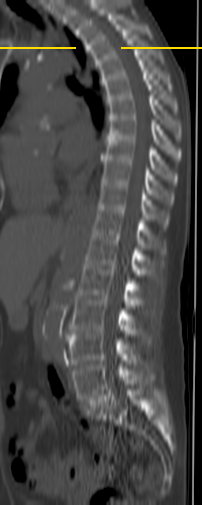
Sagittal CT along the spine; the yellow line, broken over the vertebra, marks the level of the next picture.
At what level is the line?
The slice is at T4.
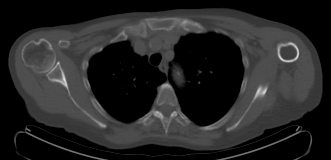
CT, axial slice, bone window.
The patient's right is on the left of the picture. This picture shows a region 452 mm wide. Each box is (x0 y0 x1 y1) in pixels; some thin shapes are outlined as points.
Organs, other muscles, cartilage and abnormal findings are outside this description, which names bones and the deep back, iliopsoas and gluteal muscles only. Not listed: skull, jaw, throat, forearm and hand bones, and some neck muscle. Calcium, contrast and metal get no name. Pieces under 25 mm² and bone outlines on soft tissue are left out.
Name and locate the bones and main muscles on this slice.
[{"structure": "part of T3", "location": "(161 84 170 87)"}, {"structure": "T4 vertebra", "location": "(156 87 176 106) and (154 113 174 132)"}, {"structure": "part of T5", "location": "(170 111 187 126) and (144 118 153 125)"}, {"structure": "left 2nd rib", "location": "(214 27 228 34)"}, {"structure": "left 3rd rib", "location": "(235 40 243 47)"}, {"structure": "left 4th rib", "location": "(243 58 247 68)"}, {"structure": "left 5th rib", "location": "(178 109 188 122) and (240 79 246 94)"}, {"structure": "left 6th rib", "location": "(201 115 227 129)"}, {"structure": "right 1st rib", "location": "(110 33 126 42)"}, {"structure": "right 2nd rib", "location": "(90 48 101 54)"}, {"structure": "right 3rd rib", "location": "(83 62 87 70)"}, {"structure": "right 4th rib", "location": "(84 79 90 90)"}, {"structure": "right 5th rib", "location": "(92 99 108 118) and (137 110 152 122)"}, {"structure": "sternum", "location": "(144 18 179 30)"}, {"structure": "right clavicle", "location": "(127 21 146 36)"}, {"structure": "left humerus", "location": "(276 41 298 62)"}, {"structure": "right humerus", "location": "(21 39 55 72)"}, {"structure": "left scapula", "location": "outline 261,83 268,84 264,94 256,98 236,126 228,130 227,128 235,123 248,108"}, {"structure": "right scapula", "location": "outline 56,61 60,63 65,72 73,99 102,121 105,126 99,125 85,113 73,101 62,84 48,78 46,73 and (59 40 69 47)"}, {"structure": "left deep back muscles", "location": "(169 122 187 134)"}, {"structure": "right deep back muscles", "location": "(145 121 162 133)"}]